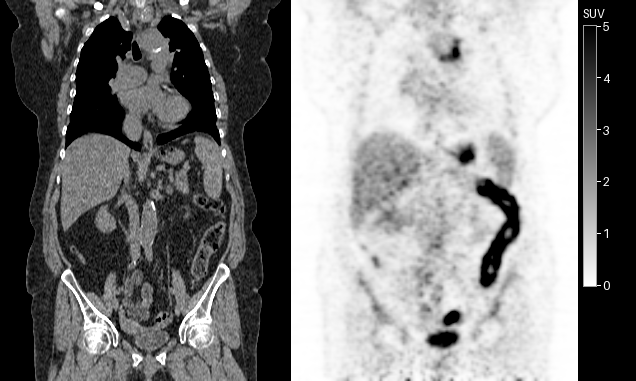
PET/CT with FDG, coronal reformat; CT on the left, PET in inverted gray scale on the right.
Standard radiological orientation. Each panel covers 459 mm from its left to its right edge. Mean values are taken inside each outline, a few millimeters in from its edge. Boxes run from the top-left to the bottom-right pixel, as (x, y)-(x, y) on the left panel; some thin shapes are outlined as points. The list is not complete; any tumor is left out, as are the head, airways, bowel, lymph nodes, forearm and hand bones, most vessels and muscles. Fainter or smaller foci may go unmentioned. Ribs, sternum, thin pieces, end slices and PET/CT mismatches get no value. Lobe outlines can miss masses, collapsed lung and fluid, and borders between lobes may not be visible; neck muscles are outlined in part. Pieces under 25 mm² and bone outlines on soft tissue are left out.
The plane lies in the middle of the trunk.
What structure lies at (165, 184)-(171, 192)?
Left adrenal gland.
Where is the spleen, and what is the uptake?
At (194, 135)-(221, 198) and (182, 139)-(188, 142); SUVmean about 1.8, similar to the liver.
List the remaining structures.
Left ribs: (172, 13)-(179, 18) and (187, 24)-(195, 31) and (200, 43)-(204, 50) and (205, 60)-(209, 67) and (210, 77)-(214, 83) and (214, 92)-(218, 100) and (216, 109)-(219, 115) and (219, 128)-(222, 136) and (222, 148)-(224, 155) and (226, 175)-(228, 179)
Left pubic bone: (156, 353)-(165, 365)
Vertebra: (135, 0)-(144, 7)
Right middle lobe: (74, 86)-(116, 102); SUVmean about 0.3, well below the liver
Left upper lobe: (158, 17)-(212, 98); SUVmean about 0.4, well below the liver
Left iliac vein: (175, 304)-(179, 314)
Aorta: (139, 197)-(157, 247) and (142, 30)-(165, 50); SUVmean about 1.6, below the liver
Myocardium: (158, 92)-(188, 125); SUVmean about 0.7, well below the liver
Right iliac vein: (114, 298)-(118, 311)
Right lower lobe: (65, 101)-(139, 149); SUVmean about 0.3, well below the liver
Right iliac artery: (128, 259)-(136, 269) and (116, 285)-(122, 294)
Left common iliac artery: (144, 246)-(152, 260)
Left gluteus minimus: (212, 287)-(225, 335); SUVmean about 0.6
Right ribs: (100, 15)-(108, 22) and (85, 28)-(92, 35) and (78, 43)-(82, 52) and (74, 58)-(78, 65) and (70, 75)-(73, 80) and (70, 88)-(75, 97) and (67, 105)-(70, 113) and (62, 126)-(66, 134) and (60, 148)-(63, 157) and (57, 175)-(59, 183)
Right atrium: (128, 113)-(137, 121)
Left kidney: (183, 205)-(190, 219)
Stomach: (154, 146)-(183, 164); SUVmean about 4.1; within 1 cm of its outline or inside it: peak over SUV 5, where the scale ends
Pancreas: (173, 175)-(188, 192); SUVmean about 1.5, below the liver
Left ilium and acetabulum: outline (219, 263) (223, 263) (228, 268) (228, 275) (218, 283) (212, 297) (208, 312) (210, 322) (192, 327) (190, 331) (186, 332) (185, 341) (181, 342) (179, 337) (180, 325) (187, 313) (203, 296) (213, 279); SUVmean about 1.5
Right ilium and acetabulum: outline (67, 268) (72, 272) (73, 279) (82, 294) (98, 312) (105, 315) (115, 328) (117, 332) (115, 346) (112, 340) (109, 341) (109, 338) (102, 331) (87, 331) (84, 329) (84, 315) (81, 311) (79, 300) (62, 281) (62, 272); SUVmean about 1.6
Left lower lobe: (156, 94)-(218, 144); SUVmean about 0.4, well below the liver
Portal and splenic vein: (175, 165)-(188, 174)
Liver: (60, 133)-(129, 230) and (131, 152)-(135, 159); SUVmean about 2.0
Right gluteus minimus: (68, 291)-(80, 331); SUVmean about 0.7
Right kidney: (95, 205)-(115, 234); SUVmean about 2.2, similar to the liver
Right upper lobe: (76, 17)-(131, 93); SUVmean about 0.3, well below the liver
Left ventricle: (160, 99)-(178, 113); SUVmean about 1.1, below the liver
Pulmonary artery: (114, 68)-(144, 89) and (152, 54)-(167, 72); SUVmean about 1.2 away from the focus, below the liver
Left gluteus medius: (222, 278)-(237, 331); SUVmean about 0.7
Inferior vena cava: (126, 197)-(139, 250) and (123, 113)-(141, 140) and (123, 161)-(128, 181); SUVmean about 1.2, below the liver
Right pubic bone: (132, 353)-(141, 367)
Right humerus: (56, 8)-(63, 16)
Right femur: (84, 328)-(110, 354); SUVmean about 0.6
Urinary bladder: (134, 328)-(168, 350); peak over SUV 5, where the scale ends
Left femur: (189, 325)-(212, 346); SUVmean about 0.5
Left clavicle: (180, 0)-(187, 5)
Left iliopsoas: (172, 272)-(212, 312) and (207, 342)-(218, 365); SUVmean about 0.7
Right gluteus medius: (53, 283)-(68, 339); SUVmean about 0.7
Left iliac artery: (169, 287)-(171, 292)
Right iliopsoas: (82, 274)-(115, 314) and (79, 357)-(90, 372); SUVmean about 0.7
Right common iliac vein: (131, 253)-(135, 258)
Left atrium: (123, 84)-(164, 112); SUVmean about 1.4, below the liver
Right clavicle: (94, 2)-(101, 10)
Focal uptake at the edge of the pulmonary artery, at (158, 47)-(169, 57): peak over SUV 5, where the scale ends. Focal uptake in the chest, left of the midline, next to the pulmonary artery, at (148, 54)-(152, 59): peak SUV 3.7 in this picture.
There is increased uptake at (186, 178)-(227, 286) and (152, 312)-(168, 324) (brightest of these: peak over SUV 5, where the scale ends).